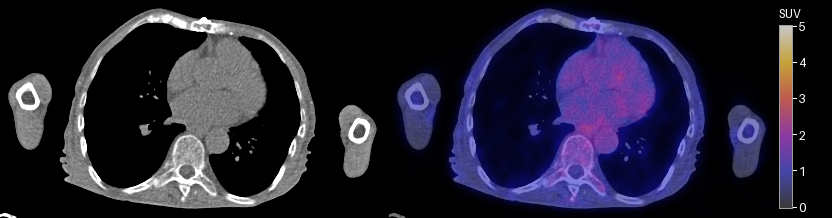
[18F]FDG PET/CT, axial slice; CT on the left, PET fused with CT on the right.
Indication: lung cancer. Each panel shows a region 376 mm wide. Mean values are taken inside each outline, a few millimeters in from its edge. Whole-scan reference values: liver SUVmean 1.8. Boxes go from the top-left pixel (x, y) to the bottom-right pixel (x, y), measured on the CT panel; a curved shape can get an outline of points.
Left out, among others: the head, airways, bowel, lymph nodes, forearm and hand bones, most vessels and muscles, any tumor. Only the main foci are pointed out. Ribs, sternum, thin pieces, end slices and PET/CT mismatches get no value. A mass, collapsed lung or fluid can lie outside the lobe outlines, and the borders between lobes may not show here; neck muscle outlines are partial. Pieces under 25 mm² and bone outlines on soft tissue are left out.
Thoracic level.
The left lower lobe is at (210, 123) to (290, 196), SUVmean 0.6, well below the liver. Right lower lobe, (84, 106) to (185, 187), SUVmean 0.5, well below the liver. Right middle lobe (84, 24) to (205, 123): SUVmean 0.3, well below the liver. Left upper lobe, (240, 37) to (299, 142), SUVmean 0.4, well below the liver. Myocardium (227, 67) to (265, 113): SUVmean 1.6, similar to the liver. The left atrium is at (174, 89) to (236, 125), SUVmean 1.5, below the liver. Right atrium, (167, 52) to (194, 90), SUVmean 1.4, below the liver. Right ventricle, (215, 41) to (251, 71), SUVmean 1.4, below the liver. Aorta, (194, 58) to (219, 86) and (206, 129) to (229, 154), SUVmean 1.6, similar to the liver. The left deep back muscles are at (189, 188) to (220, 205), SUVmean 0.8. Right deep back muscles (147, 184) to (179, 200): SUVmean 0.9. The left humerus is at (349, 118) to (369, 143), SUVmean 0.9. Right humerus, (16, 82) to (39, 110), SUVmean 0.9. The sternum is at (190, 18) to (216, 32). The vertebrae (parts of two levels) are at (155, 135) to (216, 194) and (180, 184) to (188, 194), SUVmean 1.5. Right ribs: (134, 17) to (153, 28) and (92, 61) to (99, 77) and (80, 94) to (85, 106) and (78, 117) to (83, 131) and (81, 138) to (86, 156) and (124, 164) to (168, 191) and (89, 168) to (105, 188). The left ribs are at (263, 38) to (283, 62) and (295, 83) to (300, 97) and (301, 111) to (305, 119) and (298, 124) to (303, 137) and (289, 140) to (294, 156) and (269, 166) to (283, 190) and (226, 194) to (251, 203).